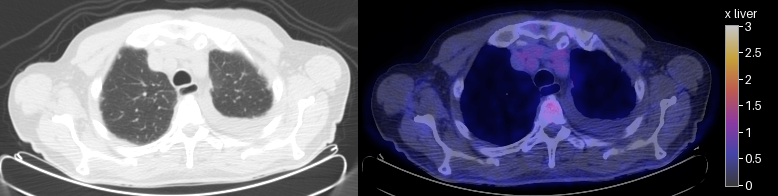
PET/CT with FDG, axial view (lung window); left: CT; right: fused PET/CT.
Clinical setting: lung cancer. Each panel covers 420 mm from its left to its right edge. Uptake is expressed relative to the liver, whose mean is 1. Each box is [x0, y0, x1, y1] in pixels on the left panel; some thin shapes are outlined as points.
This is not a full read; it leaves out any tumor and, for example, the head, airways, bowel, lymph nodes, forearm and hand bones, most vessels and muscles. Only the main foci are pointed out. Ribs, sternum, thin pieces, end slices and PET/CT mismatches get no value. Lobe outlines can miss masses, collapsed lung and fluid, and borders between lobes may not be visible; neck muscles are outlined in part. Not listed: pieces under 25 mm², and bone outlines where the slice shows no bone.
Chest.
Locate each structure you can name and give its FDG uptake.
Anatomy and uptake:
Left upper lobe: [208, 49, 272, 118]; mean uptake 0.3 times the liver's
Right upper lobe: [99, 48, 176, 144]; mean uptake 0.3 times the liver's
Left deep back muscles: [194, 142, 220, 163]; mean uptake 0.4 times the liver's
Right deep back muscles: [158, 144, 184, 165]; mean uptake 0.4 times the liver's
Left clavicle: [194, 35, 207, 48]
Right clavicle: [156, 41, 163, 44]
Left scapula: outline 309,97 313,98 313,102 303,109 295,136 295,141 303,152 300,157 294,156 292,144 289,142 279,148 250,153 243,157 251,148 286,139 298,121 299,100
Right scapula: outline 62,114 70,115 77,137 91,150 131,158 136,163 105,161 99,156 90,156 86,162 87,172 79,172 77,167 82,159 81,151 69,128 53,120 54,116
Sternum: [152, 20, 204, 39]
Vertebrae (parts of two levels): [177, 96, 201, 126] and [161, 127, 183, 150] and [195, 128, 206, 135] and outline 205,133 203,137 194,143 191,155 192,164 188,167 187,151 181,139 192,139 and [207, 138, 221, 148]; mean uptake 0.9 times the liver's
Right ribs: [92, 80, 100, 98] and [94, 122, 107, 138] and outline 173,122 175,130 157,149 138,155 121,151 120,149 123,148 139,148 158,141 170,131
Left ribs: outline 231,35 250,52 252,58 238,49 222,50 and [273, 80, 281, 99] and [263, 117, 279, 136] and [204, 123, 242, 146]